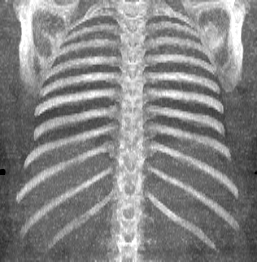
Thick-slab coronal CT projection of the posterior ribs.
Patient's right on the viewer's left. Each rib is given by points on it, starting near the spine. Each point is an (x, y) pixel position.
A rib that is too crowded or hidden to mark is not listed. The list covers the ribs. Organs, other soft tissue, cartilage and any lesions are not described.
Right 1st rib: (102, 4)
Right 2nd rib: (103, 13) (82, 20)
Right 3rd rib: (103, 26) (82, 32) (63, 43)
Right 4th rib: (103, 41) (83, 45) (62, 52)
Right 5th rib: (103, 60) (82, 62) (61, 67)
Right 6th rib: (103, 75) (82, 79) (61, 82)
Right 7th rib: (102, 92) (81, 97) (61, 101)
Right 8th rib: (102, 112) (81, 117) (60, 122)
Right 9th rib: (102, 130) (81, 138) (60, 144)
Right 10th rib: (101, 149) (79, 159) (58, 168)
Right 11th rib: (100, 175) (78, 189) (57, 200)
Right 12th rib: (99, 205) (78, 222) (56, 238)
Left 1st rib: (161, 4)
Left 2nd rib: (161, 13) (182, 18)
Left 3rd rib: (161, 25) (182, 28)
Left 4th rib: (162, 40) (183, 43) (203, 50)
Left 5th rib: (161, 58) (182, 59) (203, 64)
Left 6th rib: (161, 75) (182, 76) (203, 82)
Left 7th rib: (161, 93) (182, 96) (202, 99)
Left 8th rib: (160, 110) (181, 114) (202, 119)
Left 9th rib: (160, 129) (181, 135) (201, 141)
Left 10th rib: (159, 148) (180, 156) (200, 165)
Left 11th rib: (158, 172) (178, 183) (199, 196)
Left 12th rib: (157, 203) (178, 220) (198, 232)